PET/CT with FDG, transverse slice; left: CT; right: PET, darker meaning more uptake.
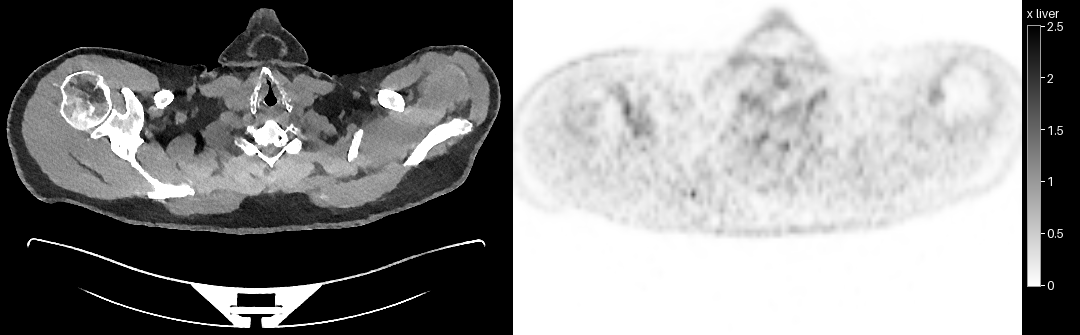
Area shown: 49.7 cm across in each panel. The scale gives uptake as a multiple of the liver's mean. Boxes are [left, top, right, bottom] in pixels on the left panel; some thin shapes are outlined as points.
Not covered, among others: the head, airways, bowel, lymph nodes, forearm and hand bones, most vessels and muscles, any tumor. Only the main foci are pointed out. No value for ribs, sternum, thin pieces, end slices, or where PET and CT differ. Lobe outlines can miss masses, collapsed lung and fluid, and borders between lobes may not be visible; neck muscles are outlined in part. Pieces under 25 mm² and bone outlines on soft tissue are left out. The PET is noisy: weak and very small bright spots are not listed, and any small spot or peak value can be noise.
Lower neck.
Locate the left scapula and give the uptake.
Outline 450,121 466,123 469,128 448,135 431,146 420,163 412,168 399,169 434,127 and [350, 136, 364, 160]; mean uptake 0.4 times the liver's.
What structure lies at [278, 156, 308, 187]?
Left deep back muscles (part), mean uptake 0.5 times the liver's.
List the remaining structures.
Left clavicle: [375, 87, 404, 111]; mean uptake 0.3 times the liver's
Cervical vertebrae (parts of two levels): [253, 123, 286, 142] and [253, 133, 266, 145] and [276, 136, 286, 146] and outline 235,140 246,141 270,159 275,158 293,141 301,141 304,145 297,151 285,152 272,172 260,158 245,154 240,146 233,143; mean uptake 0.6 times the liver's
Right deep back muscles (part): [229, 159, 265, 189]; mean uptake 0.4 times the liver's
Right scapula: outline 120,86 129,87 142,107 142,126 135,135 139,143 132,150 134,162 159,183 189,187 192,195 155,197 149,184 125,158 113,151 105,137 90,137 89,130 102,123 112,109 121,115 126,114 126,98 118,89; mean uptake 0.6 times the liver's
Right clavicle: [156, 89, 175, 106]
Right humerus: [61, 70, 111, 131]; mean uptake 0.4 times the liver's